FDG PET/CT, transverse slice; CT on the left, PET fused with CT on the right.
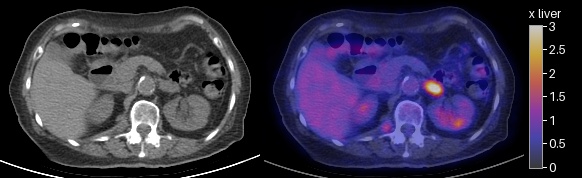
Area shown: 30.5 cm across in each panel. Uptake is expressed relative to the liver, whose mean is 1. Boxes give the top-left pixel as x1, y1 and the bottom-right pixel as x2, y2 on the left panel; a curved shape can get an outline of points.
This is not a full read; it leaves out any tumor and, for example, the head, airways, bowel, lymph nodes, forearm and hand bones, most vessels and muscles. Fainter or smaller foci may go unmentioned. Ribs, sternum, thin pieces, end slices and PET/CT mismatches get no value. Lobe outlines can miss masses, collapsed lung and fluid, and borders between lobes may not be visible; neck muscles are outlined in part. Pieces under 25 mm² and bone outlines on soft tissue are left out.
Abdominal level.
Anatomy and uptake:
- Gallbladder: x1=45 y1=43 x2=72 y2=66
- Left kidney: x1=164 y1=94 x2=209 y2=130; mean uptake 1.1 times the liver's
- Right kidney: x1=88 y1=95 x2=113 y2=122; mean uptake 1.1 times the liver's
- Liver: x1=32 y1=54 x2=96 y2=138; here 1.0 times the whole liver's mean
- Pancreas: x1=114 y1=57 x2=154 y2=80; mean uptake 0.8 times the liver's
- Aorta: x1=136 y1=77 x2=155 y2=94; mean uptake 0.8 times the liver's
- Inferior vena cava: x1=111 y1=83 x2=131 y2=92
- Left deep back muscles: x1=147 y1=141 x2=193 y2=157; mean uptake 0.3 times the liver's
- Right deep back muscles: x1=87 y1=141 x2=136 y2=156; mean uptake 0.4 times the liver's
- Right psoas: x1=120 y1=118 x2=126 y2=128
- Vertebrae (parts of two levels): x1=117 y1=100 x2=159 y2=146 and x1=133 y1=137 x2=139 y2=142 and x1=146 y1=139 x2=153 y2=143 and x1=139 y1=151 x2=143 y2=156; mean uptake 0.7 times the liver's
- Right ribs: x1=34 y1=47 x2=41 y2=58 and x1=27 y1=79 x2=29 y2=87 and x1=36 y1=114 x2=41 y2=126 and x1=96 y1=137 x2=107 y2=140 and x1=68 y1=139 x2=77 y2=145
- Left ribs: x1=214 y1=39 x2=221 y2=46 and x1=228 y1=59 x2=233 y2=70 and x1=230 y1=94 x2=234 y2=108 and x1=206 y1=130 x2=217 y2=139
There is increased uptake at x1=162 y1=82 x2=177 y2=94 (peak over 3 x liver, where the scale ends).